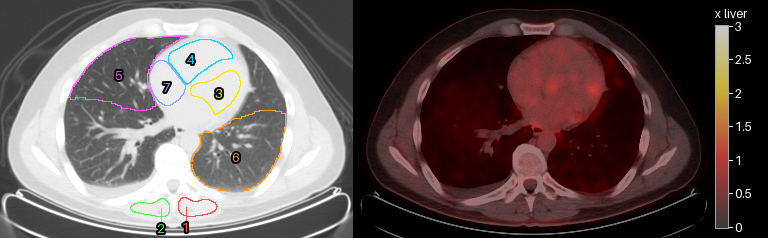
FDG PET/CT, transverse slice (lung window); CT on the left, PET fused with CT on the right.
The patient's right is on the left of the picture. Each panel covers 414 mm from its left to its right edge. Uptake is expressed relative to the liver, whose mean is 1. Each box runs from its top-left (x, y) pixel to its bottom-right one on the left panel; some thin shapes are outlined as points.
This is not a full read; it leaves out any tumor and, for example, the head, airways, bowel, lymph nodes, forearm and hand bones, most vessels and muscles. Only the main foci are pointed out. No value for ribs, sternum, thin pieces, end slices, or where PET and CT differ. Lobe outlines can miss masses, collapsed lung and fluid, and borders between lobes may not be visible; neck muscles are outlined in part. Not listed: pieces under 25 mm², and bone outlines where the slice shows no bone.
Thoracic level.
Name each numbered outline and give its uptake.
1: left deep back muscles, mean uptake 0.2 times the liver's
2: right deep back muscles, mean uptake 0.3 times the liver's
3: left ventricle, mean uptake 0.7 times the liver's
4: right ventricle, mean uptake 0.6 times the liver's
5: right middle lobe, mean uptake 0.2 times the liver's
6: left lower lobe, mean uptake 0.3 times the liver's
7: right atrium, mean uptake 0.6 times the liver's
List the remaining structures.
Right lower lobe: (63, 98) to (174, 195); mean uptake 0.4 times the liver's
Left upper lobe: (234, 45) to (285, 117); mean uptake 0.3 times the liver's
Myocardium: outline (229, 59) (243, 67) (248, 87) (239, 106) (226, 118) (217, 120) (215, 115) (228, 107) (240, 90) (239, 74) (234, 69) (228, 69) (211, 79) (191, 85) (190, 83) (212, 65); mean uptake 0.5 times the liver's
Left atrium: (168, 97) to (213, 126); mean uptake 0.6 times the liver's
Aorta: (180, 132) to (199, 151); mean uptake 0.6 times the liver's
Left scapula: outline (317, 148) (318, 150) (316, 154) (307, 164) (301, 166) (292, 173) (286, 173) (295, 167) (306, 154)
Right scapula: (33, 147) to (58, 173)
Sternum: (163, 23) to (196, 34)
Vertebrae (parts of two levels): outline (165, 145) (179, 148) (188, 165) (184, 170) (178, 155) (168, 152) (162, 161) (165, 171) (181, 174) (187, 188) (198, 193) (196, 199) (185, 191) (178, 192) (181, 183) (173, 177) (165, 182) (168, 192) (162, 192) (152, 201) (147, 200) (148, 194) (161, 185) (156, 155) and (169, 197) to (176, 209)
Right ribs: (81, 47) to (103, 66) and (61, 80) to (72, 101) and (57, 121) to (63, 146) and (66, 166) to (85, 194) and outline (156, 174) (159, 178) (158, 184) (144, 197) (122, 204) (108, 202) (138, 191)
Left ribs: (257, 50) to (277, 76) and (285, 94) to (293, 114) and (282, 130) to (291, 155) and outline (274, 169) (278, 172) (271, 184) (261, 193) (254, 196) (259, 186) and outline (188, 173) (199, 183) (218, 193) (219, 196) (210, 196) (199, 192) (194, 186) (188, 183)